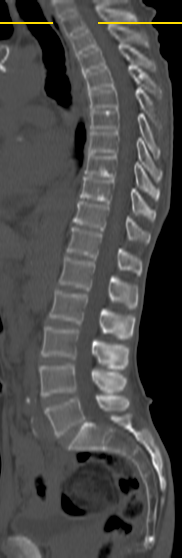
The yellow line on this side view shows where the following axial slice lies.
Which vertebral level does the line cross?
The slice is at T2.
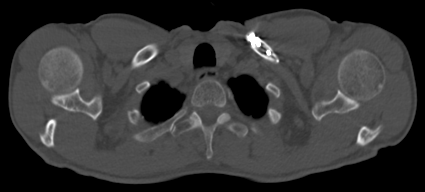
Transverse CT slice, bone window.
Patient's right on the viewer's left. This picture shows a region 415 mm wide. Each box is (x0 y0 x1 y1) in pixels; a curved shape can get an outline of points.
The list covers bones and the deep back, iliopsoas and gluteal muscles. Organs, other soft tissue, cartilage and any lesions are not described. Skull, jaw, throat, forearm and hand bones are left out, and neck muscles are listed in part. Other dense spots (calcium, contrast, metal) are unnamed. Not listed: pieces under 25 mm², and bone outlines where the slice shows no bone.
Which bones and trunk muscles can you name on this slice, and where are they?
On this slice:
- T2: (192 80 226 106) and (202 120 228 157)
- Part of T3: (172 112 201 136) and (227 123 248 136) and (216 113 229 122)
- Left rib 1: (265 83 278 96)
- Left rib 2: (269 109 279 123)
- Right rib 1: (136 81 149 92)
- Right rib 2: (129 110 138 122)
- Right rib 3: outline 186,107 188,111 175,121 171,129 163,131 150,140 140,140 135,137 170,120
- Left clavicle: (244 30 277 62)
- Right clavicle: (132 43 159 67)
- Left humerus: (337 50 384 101)
- Right humerus: (39 47 82 89)
- Left scapula: (312 87 362 120) and (356 126 380 146)
- Right scapula: (43 86 101 119) and (40 118 58 147)
- Left paraspinal muscles: (215 130 244 159)
- Right paraspinal muscles: (169 130 201 156)